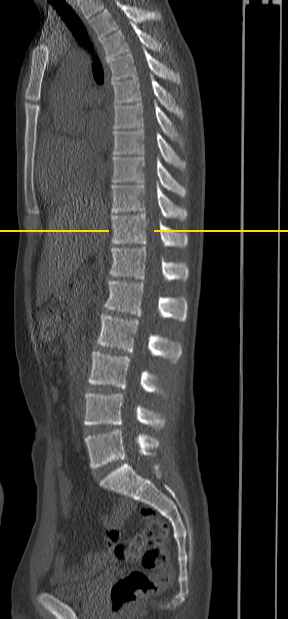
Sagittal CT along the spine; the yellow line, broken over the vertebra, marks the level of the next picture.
The line runs through the body of T11.
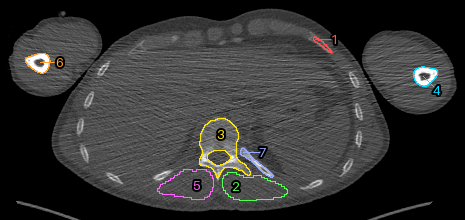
Transverse CT slice, bone window.
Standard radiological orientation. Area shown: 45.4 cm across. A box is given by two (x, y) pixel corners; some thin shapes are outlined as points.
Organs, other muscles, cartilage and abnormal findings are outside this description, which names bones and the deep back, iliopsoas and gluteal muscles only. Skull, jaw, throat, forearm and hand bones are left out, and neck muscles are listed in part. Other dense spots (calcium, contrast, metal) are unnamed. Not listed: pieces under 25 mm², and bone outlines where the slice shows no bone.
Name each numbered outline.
1: left 5th rib
2: left deep back muscles
3: T11 vertebra
4: left humerus
5: right deep back muscles
6: right humerus
7: left 11th rib
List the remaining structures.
Left 6th rib: (350, 72)-(358, 86)
Left 7th rib: (355, 103)-(361, 119)
Left 8th rib: (356, 132)-(361, 146)
Left 9th rib: (342, 159)-(352, 174)
Left 10th rib: (303, 180)-(321, 188)
Right 5th rib: (133, 42)-(142, 50)
Right 6th rib: (97, 63)-(108, 76)
Right 7th rib: (85, 92)-(93, 107)
Right 8th rib: (77, 119)-(82, 133)
Right 9th rib: (80, 145)-(88, 161)
Right 10th rib: (106, 172)-(121, 182)
Right 11th rib: (154, 170)-(172, 179)